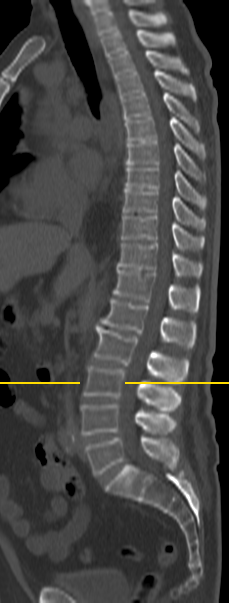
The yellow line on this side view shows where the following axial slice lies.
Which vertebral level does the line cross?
The line runs through the body of L3.
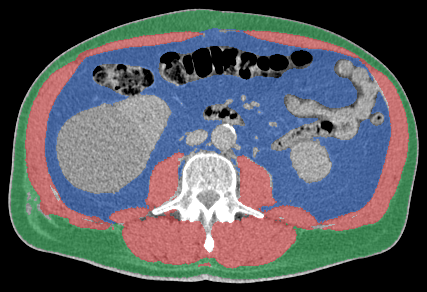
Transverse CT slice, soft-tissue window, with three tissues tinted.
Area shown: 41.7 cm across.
Tissue areas on this L3 slice:
Red: skeletal muscle, 190 cm²
Blue: visceral fat, 255 cm²
Green: subcutaneous fat, 168 cm²